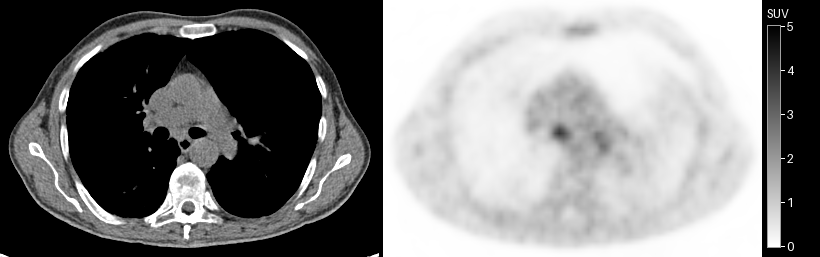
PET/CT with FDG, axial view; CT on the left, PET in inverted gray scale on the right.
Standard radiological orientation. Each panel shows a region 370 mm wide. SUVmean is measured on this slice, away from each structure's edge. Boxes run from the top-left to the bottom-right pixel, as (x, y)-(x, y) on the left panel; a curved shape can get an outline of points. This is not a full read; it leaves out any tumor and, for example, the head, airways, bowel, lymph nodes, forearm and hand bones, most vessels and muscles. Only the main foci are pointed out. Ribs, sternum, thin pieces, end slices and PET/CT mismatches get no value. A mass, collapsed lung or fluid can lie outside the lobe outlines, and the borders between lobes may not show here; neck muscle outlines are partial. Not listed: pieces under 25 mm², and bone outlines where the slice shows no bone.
Thoracic level.
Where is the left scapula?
Outline (345, 154) (350, 156) (350, 160) (326, 177) (314, 199) (310, 200) (308, 204) (304, 203) (296, 208) (298, 203) (307, 201) (316, 193) (320, 181) (332, 169) (337, 160).
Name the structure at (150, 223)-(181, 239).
Right deep back muscles, SUVmean about 1.1.
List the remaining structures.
Aorta: (190, 137)-(218, 167) and (170, 75)-(200, 102); SUVmean about 1.6
Right ribs: (74, 48)-(99, 70) and (59, 91)-(67, 111) and (60, 128)-(67, 159) and outline (77, 185) (83, 186) (100, 208) (123, 222) (113, 224) (100, 219) (80, 196) and (144, 195)-(171, 222)
Pulmonary artery: outline (208, 89) (215, 92) (226, 114) (230, 137) (227, 150) (200, 119) (178, 125) (147, 124) (159, 112) (190, 105); SUVmean about 1.6
Right lower lobe: (84, 135)-(178, 216); SUVmean about 0.5
Sternum: (180, 24)-(215, 38)
Right scapula: outline (32, 142) (39, 145) (55, 170) (60, 189) (77, 201) (80, 210) (57, 188) (54, 172) (46, 161) (31, 153) (29, 145)
Vertebrae (parts of two levels): (171, 163)-(203, 179) and outline (170, 180) (178, 185) (177, 191) (195, 189) (203, 180) (201, 207) (220, 217) (221, 224) (170, 221) (153, 227) (154, 219) (174, 207) and (184, 225)-(189, 236); SUVmean about 1.3
Left lower lobe: outline (217, 160) (226, 166) (227, 185) (233, 198) (256, 209) (260, 216) (239, 216) (219, 204) (207, 177)
Left ribs: (287, 43)-(306, 59) and (316, 77)-(326, 96) and (319, 118)-(324, 141) and (298, 160)-(315, 196) and (205, 194)-(216, 210)
Right upper lobe: (67, 34)-(189, 182); SUVmean about 0.3
Left deep back muscles: (191, 225)-(229, 239); SUVmean about 1.2
Left upper lobe: (219, 60)-(320, 214); SUVmean about 0.7
A focus of increased uptake lies in the chest, near the midline, next to the pulmonary artery and the right lower lobe, at (170, 129)-(185, 140); peak SUV 3.9 in this picture.